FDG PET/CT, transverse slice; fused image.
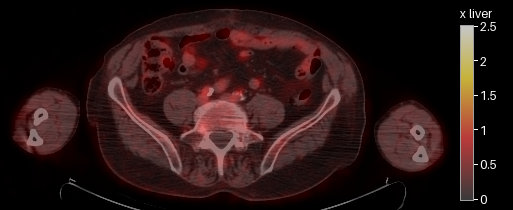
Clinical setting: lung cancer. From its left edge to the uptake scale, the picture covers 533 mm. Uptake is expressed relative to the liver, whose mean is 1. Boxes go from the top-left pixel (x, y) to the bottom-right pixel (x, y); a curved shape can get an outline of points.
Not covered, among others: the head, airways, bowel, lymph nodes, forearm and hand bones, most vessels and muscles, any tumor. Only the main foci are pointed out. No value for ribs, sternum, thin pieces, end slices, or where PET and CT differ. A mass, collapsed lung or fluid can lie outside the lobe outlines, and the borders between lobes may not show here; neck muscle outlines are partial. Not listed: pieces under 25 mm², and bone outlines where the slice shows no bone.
Pelvis.
Left common iliac artery at (232, 92) to (244, 100). The right common iliac artery is at (203, 86) to (212, 95). The left common iliac vein is at (221, 93) to (236, 103). Right common iliac vein at (197, 94) to (207, 104). Left deep back muscles, (227, 156) to (257, 185), mean uptake 0.2 times the liver's. The right deep back muscles are at (184, 151) to (216, 184), mean uptake 0.2 times the liver's. Left gluteus medius, outline (330, 112) (334, 115) (333, 122) (324, 141) (310, 152) (279, 166) (277, 159) (284, 147), mean uptake 0.2 times the liver's. The right gluteus medius is at outline (112, 104) (157, 145) (164, 156) (163, 165) (136, 153) (126, 145) (113, 117), mean uptake 0.2 times the liver's. The left psoas is at (249, 95) to (282, 126), mean uptake 0.3 times the liver's. Right psoas (164, 90) to (195, 123): mean uptake 0.3 times the liver's. Right iliacus: (141, 115) to (159, 127). The left ilium is at outline (334, 89) (339, 94) (336, 105) (316, 123) (290, 138) (279, 150) (271, 169) (261, 174) (263, 159) (275, 141) (314, 117), mean uptake 0.3 times the liver's. Right ilium, outline (115, 77) (120, 80) (125, 100) (133, 113) (170, 141) (181, 164) (180, 173) (171, 168) (157, 141) (110, 96) (108, 86), mean uptake 0.3 times the liver's. The vertebra is at outline (214, 102) (234, 105) (244, 115) (246, 127) (262, 137) (261, 140) (244, 146) (232, 144) (222, 158) (221, 174) (218, 172) (217, 156) (211, 149) (200, 147) (194, 141) (181, 137) (194, 128) (198, 113), mean uptake 0.5 times the liver's.